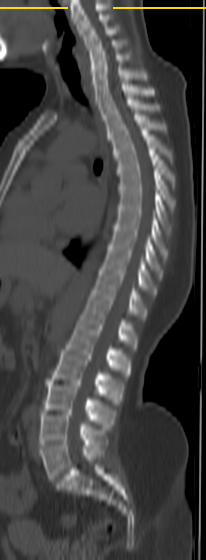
The yellow line on this side view shows where the following axial slice lies.
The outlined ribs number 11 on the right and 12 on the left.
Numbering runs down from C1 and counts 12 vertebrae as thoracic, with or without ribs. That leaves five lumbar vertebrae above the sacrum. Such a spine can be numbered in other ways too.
Level: C2.
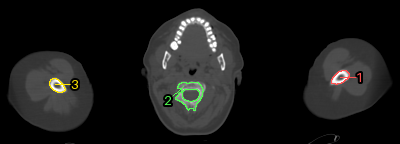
CT, axial slice, bone window.
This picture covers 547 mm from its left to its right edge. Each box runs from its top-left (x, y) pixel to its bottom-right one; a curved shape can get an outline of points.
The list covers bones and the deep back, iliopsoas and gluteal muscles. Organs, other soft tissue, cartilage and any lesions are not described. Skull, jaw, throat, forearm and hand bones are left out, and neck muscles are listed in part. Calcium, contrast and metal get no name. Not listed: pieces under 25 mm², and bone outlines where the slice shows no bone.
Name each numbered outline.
1: left humerus
2: C2
3: right humerus
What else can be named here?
Part of C1: (201, 84) to (205, 88)